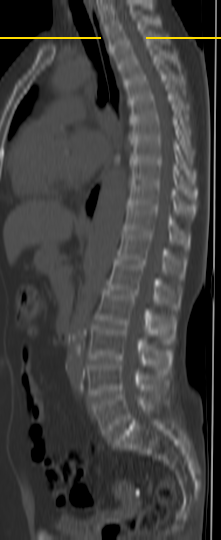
Sagittal CT along the spine; the yellow line, broken over the vertebra, marks the level of the next picture.
Level: T2.
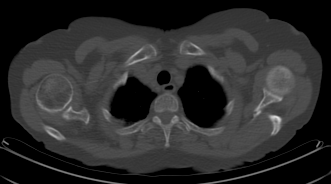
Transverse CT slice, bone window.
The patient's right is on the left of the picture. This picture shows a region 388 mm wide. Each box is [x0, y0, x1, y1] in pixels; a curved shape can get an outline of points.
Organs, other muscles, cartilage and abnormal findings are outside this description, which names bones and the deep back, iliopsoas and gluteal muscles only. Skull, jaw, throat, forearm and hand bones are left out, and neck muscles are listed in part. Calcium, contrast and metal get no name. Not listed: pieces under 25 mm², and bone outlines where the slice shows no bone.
Structures:
- T2 vertebra: [154, 93, 178, 112] and [157, 122, 174, 146]
- Part of T3: [171, 115, 188, 132] and [141, 123, 152, 131] and [153, 116, 160, 122]
- Left 1st rib: [209, 66, 222, 82]
- Left 2nd rib: [226, 100, 233, 114]
- Left 3rd rib: outline 180,115 183,115 188,121 199,128 212,129 222,127 222,129 215,134 208,135 187,127 181,120
- Right 1st rib: [114, 73, 126, 88]
- Right 2nd rib: [103, 109, 110, 121]
- Right 3rd rib: [117, 120, 146, 133]
- Left clavicle: [181, 43, 205, 55]
- Right clavicle: [124, 45, 155, 67]
- Left humerus: [265, 65, 294, 97]
- Right humerus: [36, 74, 73, 113]
- Left scapula: outline 264,87 282,98 271,103 261,113 254,116 253,109 262,99 and [266, 113, 282, 134]
- Right scapula: [59, 105, 89, 122] and [43, 125, 63, 139]
- Left deep back muscles: [171, 129, 193, 145]
- Right deep back muscles: [141, 127, 163, 144]